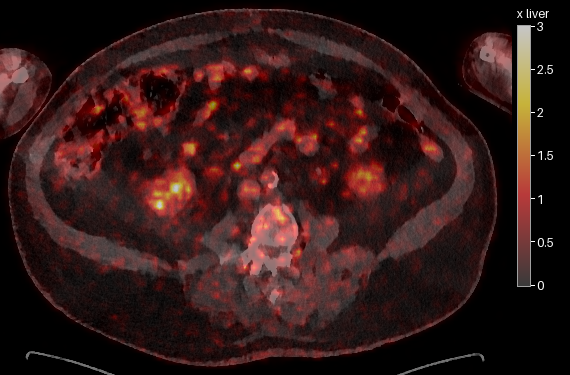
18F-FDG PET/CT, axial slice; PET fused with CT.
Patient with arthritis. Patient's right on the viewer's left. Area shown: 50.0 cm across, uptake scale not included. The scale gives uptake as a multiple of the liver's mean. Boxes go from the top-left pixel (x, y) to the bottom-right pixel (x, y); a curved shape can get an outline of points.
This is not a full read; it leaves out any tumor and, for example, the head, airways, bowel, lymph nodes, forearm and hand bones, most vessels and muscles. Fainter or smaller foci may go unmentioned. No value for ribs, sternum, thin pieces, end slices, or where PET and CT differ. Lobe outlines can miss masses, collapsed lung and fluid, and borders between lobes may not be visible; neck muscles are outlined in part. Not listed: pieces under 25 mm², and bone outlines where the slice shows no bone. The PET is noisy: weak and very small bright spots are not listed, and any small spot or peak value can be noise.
Abdomen.
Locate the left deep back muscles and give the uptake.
At (281, 264) to (351, 323); mean uptake 0.3 times the liver's.
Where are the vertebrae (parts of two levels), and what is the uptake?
At (221, 204) to (298, 277) and (255, 265) to (260, 272); mean uptake 0.8 times the liver's.
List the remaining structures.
Aorta: (261, 170) to (278, 189); mean uptake 0.8 times the liver's
Right kidney: (146, 167) to (195, 214); mean uptake 1.5 times the liver's
Right deep back muscles: (192, 268) to (267, 323); mean uptake 0.2 times the liver's
Left psoas: (298, 210) to (336, 250); mean uptake 0.3 times the liver's
Left kidney: (353, 167) to (381, 194); mean uptake 1.4 times the liver's
Inferior vena cava: (238, 179) to (260, 198); mean uptake 1.1 times the liver's
Right psoas: (208, 214) to (239, 250); mean uptake 0.3 times the liver's
Increased uptake in or close to the right kidney lies at (156, 200) to (162, 208) and (171, 183) to (181, 192); brightest of these: peak over 3 x liver, where the scale ends.